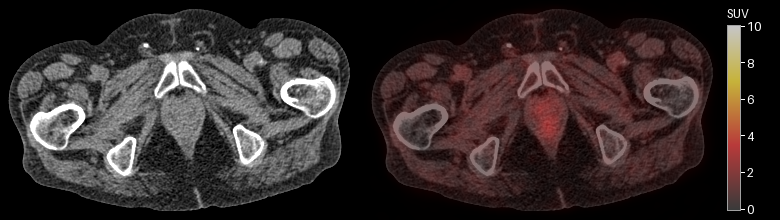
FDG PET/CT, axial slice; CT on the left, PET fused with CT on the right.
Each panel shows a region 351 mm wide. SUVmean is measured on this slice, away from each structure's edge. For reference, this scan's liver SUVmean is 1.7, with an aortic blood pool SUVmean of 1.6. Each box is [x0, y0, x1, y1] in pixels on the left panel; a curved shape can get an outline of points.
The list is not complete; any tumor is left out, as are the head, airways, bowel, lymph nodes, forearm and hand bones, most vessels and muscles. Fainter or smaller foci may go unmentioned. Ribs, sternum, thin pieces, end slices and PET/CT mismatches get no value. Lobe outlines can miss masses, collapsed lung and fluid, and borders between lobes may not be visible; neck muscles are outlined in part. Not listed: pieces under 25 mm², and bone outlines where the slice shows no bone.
The slice passes through the pelvis.
[{"structure": "left gluteus maximus", "location": "[222, 128, 321, 187]", "uptake": "SUVmean 0.8"}, {"structure": "right gluteus maximus", "location": "[42, 154, 168, 196]", "uptake": "SUVmean 0.7"}, {"structure": "left iliopsoas", "location": "[272, 65, 288, 81]"}, {"structure": "right iliopsoas", "location": "[68, 83, 86, 101]", "uptake": "SUVmean 1.0"}, {"structure": "left ischium", "location": "[233, 125, 263, 164]", "uptake": "SUVmean 0.7"}, {"structure": "left pubic body", "location": "[178, 60, 204, 93]", "uptake": "SUVmean 1.0"}, {"structure": "right ischium", "location": "[107, 137, 135, 175]", "uptake": "SUVmean 0.7"}, {"structure": "right pubic body", "location": "[155, 62, 177, 98]", "uptake": "SUVmean 1.1"}, {"structure": "left femur", "location": "[280, 76, 335, 117]", "uptake": "SUVmean 0.4"}, {"structure": "right femur", "location": "[30, 103, 85, 149]", "uptake": "SUVmean 0.4"}]